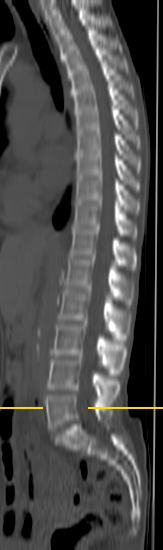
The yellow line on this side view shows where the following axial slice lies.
The slice is at L5.
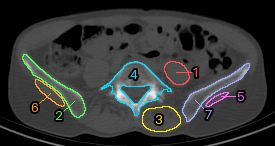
Axial CT, bone window.
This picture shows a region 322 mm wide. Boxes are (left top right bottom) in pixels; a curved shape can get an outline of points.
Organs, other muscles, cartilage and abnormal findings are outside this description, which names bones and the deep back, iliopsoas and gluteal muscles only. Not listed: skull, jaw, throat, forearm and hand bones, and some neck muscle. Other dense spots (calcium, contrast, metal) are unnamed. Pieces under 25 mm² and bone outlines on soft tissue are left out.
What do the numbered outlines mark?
1: left psoas
2: right ilium
3: left deep back muscles
4: L5 vertebra
5: left gluteus medius
6: right gluteus medius
7: left ilium
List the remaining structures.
Right deep back muscles: (85 101 131 131)
Right psoas: (83 58 108 85)